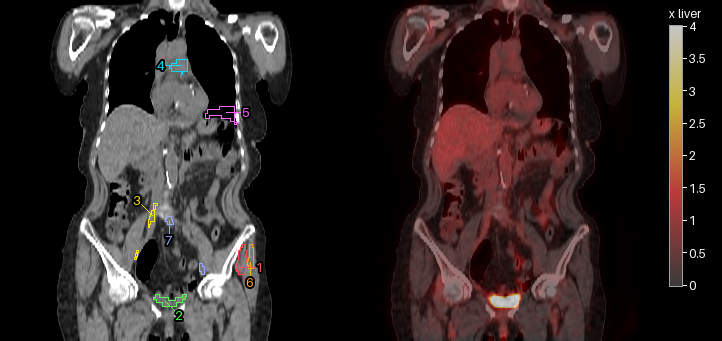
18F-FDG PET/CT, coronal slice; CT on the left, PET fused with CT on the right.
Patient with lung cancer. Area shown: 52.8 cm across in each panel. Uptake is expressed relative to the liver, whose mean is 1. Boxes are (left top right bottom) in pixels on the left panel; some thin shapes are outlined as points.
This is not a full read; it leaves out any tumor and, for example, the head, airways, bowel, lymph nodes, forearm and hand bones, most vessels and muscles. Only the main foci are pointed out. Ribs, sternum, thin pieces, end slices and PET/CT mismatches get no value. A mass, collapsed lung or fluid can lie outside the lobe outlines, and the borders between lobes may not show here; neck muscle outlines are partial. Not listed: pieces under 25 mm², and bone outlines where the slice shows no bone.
The plane lies in the middle of the trunk.
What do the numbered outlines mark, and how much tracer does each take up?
1: left gluteus minimus, mean uptake 0.2 times the liver's
2: urinary bladder, peak over 4 x liver, where the scale ends
3: right iliac or femoral vein
4: pulmonary artery, mean uptake 0.7 times the liver's
5: left lower lobe
6: left gluteus medius
7: left iliac or femoral vein
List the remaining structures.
Liver: (98 103 190 180); here 1.0 times the whole liver's mean
Right lower lobe: (109 91 152 112); mean uptake 0.2 times the liver's
Right middle lobe: (109 69 153 99); mean uptake 0.2 times the liver's
Left upper lobe: (186 16 234 108); mean uptake 0.2 times the liver's
Right upper lobe: (110 13 171 71); mean uptake 0.2 times the liver's
Pancreas: (141 153 160 174) and (182 135 196 146); mean uptake 0.6 times the liver's
Stomach: (197 119 216 134); mean uptake 0.9 times the liver's
Myocardium: outline 191,88 201,88 202,91 205,91 209,100 205,112 199,118 187,118 186,115 180,115 175,108 175,103 180,109 185,109 186,113 196,113 197,109 202,108 204,102 202,94 198,93 197,90 191,90
Left atrium: (163 81 187 99)
Right atrium: (150 84 168 108); mean uptake 0.8 times the liver's
Left ventricle: (177 91 203 112); mean uptake 0.7 times the liver's
Aorta: (165 147 177 190) and (168 41 185 55); mean uptake 0.8 times the liver's
Left iliac artery: (183 225 192 243) and (172 216 180 224) and (199 257 201 262)
Right iliac artery: (141 222 154 243)
Inferior vena cava: (155 172 163 199) and (156 109 162 118) and (151 147 155 152)
Right gluteus medius: (76 235 88 287); mean uptake 0.3 times the liver's
Right gluteus minimus: (89 241 102 284); mean uptake 0.3 times the liver's
Left iliopsoas: (192 228 238 271) and (224 288 237 306); mean uptake 0.2 times the liver's
Right iliopsoas: outline 140,216 144,216 141,243 136,250 135,256 132,257 129,268 124,271 112,259 108,250 105,249 100,241 105,241 106,244 112,244 113,247 118,247 121,250 131,225 and (101 300 113 315); mean uptake 0.3 times the liver's
Left ilium and acetabulum: outline 246,225 253,225 254,231 240,244 237,256 231,266 231,274 229,277 224,277 223,281 217,282 215,287 212,288 210,296 199,296 197,288 203,278 206,275 212,275 213,272 216,275 221,274 230,253 235,249 245,231; mean uptake 0.4 times the liver's
Left pubic bone: (174 303 183 318)
Right ilium and acetabulum: outline 82,219 88,219 94,237 109,253 113,262 124,272 127,272 132,281 135,282 138,288 136,296 130,296 129,291 122,287 121,284 110,284 107,277 107,269 99,250 85,234 82,234; mean uptake 0.5 times the liver's
Right pubic bone: (152 303 160 318)
Left clavicle: (229 16 236 21)
Right clavicle: (89 6 113 18)
Left femur: (212 285 221 296)
Right femur: (109 282 128 299); mean uptake 0.2 times the liver's
Left humerus: (255 22 277 52); mean uptake 0.2 times the liver's
Right humerus: (70 16 94 62); mean uptake 0.3 times the liver's
Left scapula: (243 28 249 33)
Right scapula: (95 19 110 27) and (73 9 87 18)
Vertebra: (169 0 182 8)
Right ribs: (141 13 146 21) and (122 28 129 33) and (112 41 116 46) and (107 56 110 62) and (106 69 108 77) and (106 88 108 96) and (106 103 108 112) and (101 122 104 130) and (96 138 99 146)
Left ribs: (205 19 212 27) and (221 38 226 43) and (232 53 234 58) and (233 66 237 74) and (235 84 238 93) and (235 100 239 108) and (235 113 238 121) and (238 131 240 137) and (241 150 243 155) and (241 166 244 168)